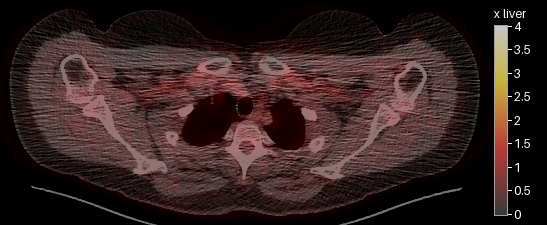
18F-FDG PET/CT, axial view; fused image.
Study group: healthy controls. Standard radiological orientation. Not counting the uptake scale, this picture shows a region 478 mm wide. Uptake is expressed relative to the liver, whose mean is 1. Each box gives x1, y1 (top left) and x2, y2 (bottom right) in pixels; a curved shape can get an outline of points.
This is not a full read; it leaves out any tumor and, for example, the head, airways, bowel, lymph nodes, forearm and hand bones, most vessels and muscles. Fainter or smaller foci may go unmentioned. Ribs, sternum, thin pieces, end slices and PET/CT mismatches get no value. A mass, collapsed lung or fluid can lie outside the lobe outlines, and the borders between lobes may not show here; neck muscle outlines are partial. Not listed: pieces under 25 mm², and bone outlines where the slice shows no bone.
Level of the thoracic inlet.
Structures:
- Left upper lobe: x1=267 y1=107 x2=300 y2=145; mean uptake 0.3 times the liver's
- Right upper lobe: x1=189 y1=96 x2=237 y2=140; mean uptake 0.2 times the liver's
- Left deep back muscles: x1=249 y1=158 x2=281 y2=181; mean uptake 0.3 times the liver's
- Right deep back muscles: x1=208 y1=154 x2=239 y2=180; mean uptake 0.3 times the liver's
- Left clavicle: x1=260 y1=57 x2=290 y2=74; mean uptake 0.3 times the liver's
- Right clavicle: x1=197 y1=58 x2=230 y2=74; mean uptake 0.4 times the liver's
- Left humerus: x1=388 y1=61 x2=426 y2=113; mean uptake 0.3 times the liver's
- Right humerus: x1=60 y1=54 x2=98 y2=106; mean uptake 0.3 times the liver's
- Left scapula: outline 384,102 399,114 398,120 384,127 344,166 340,176 327,177 312,170 336,163 358,149; mean uptake 0.4 times the liver's
- Right scapula: outline 97,94 101,94 108,104 121,136 141,154 162,161 163,170 136,172 128,150 99,119 84,114 82,106; mean uptake 0.4 times the liver's
- Vertebra: outline 239,125 258,128 261,146 274,153 265,153 252,160 244,177 242,165 226,150 234,141
- Right ribs: x1=179 y1=105 x2=191 y2=115 and x1=166 y1=131 x2=178 y2=144
- Left ribs: x1=302 y1=108 x2=316 y2=120 and x1=263 y1=135 x2=270 y2=142 and x1=309 y1=136 x2=324 y2=150